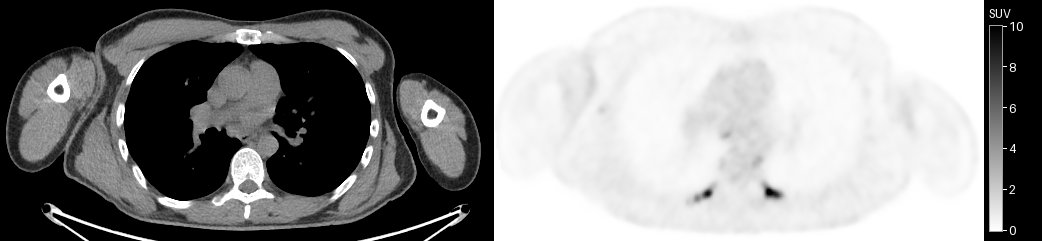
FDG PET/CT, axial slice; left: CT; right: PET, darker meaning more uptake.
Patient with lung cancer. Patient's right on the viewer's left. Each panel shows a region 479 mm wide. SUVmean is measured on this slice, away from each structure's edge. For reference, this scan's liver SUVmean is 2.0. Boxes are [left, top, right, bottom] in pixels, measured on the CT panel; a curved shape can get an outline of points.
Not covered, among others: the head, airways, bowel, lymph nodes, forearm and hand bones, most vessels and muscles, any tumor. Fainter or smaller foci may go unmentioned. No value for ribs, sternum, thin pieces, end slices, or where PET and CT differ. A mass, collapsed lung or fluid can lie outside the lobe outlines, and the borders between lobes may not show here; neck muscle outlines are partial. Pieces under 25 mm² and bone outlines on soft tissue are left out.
Chest.
Structures:
- Left lower lobe: [268, 127, 368, 195] and [286, 127, 293, 133]; SUVmean about 0.3, well below the liver
- Right lower lobe: [140, 131, 240, 200]; SUVmean about 0.4, well below the liver
- Left upper lobe: [249, 44, 370, 132]; SUVmean about 0.3, well below the liver
- Right upper lobe: [124, 42, 242, 164]; SUVmean about 0.3, well below the liver
- Aorta: [218, 67, 247, 96] and [257, 134, 277, 156]; SUVmean about 1.4, below the liver
- Pulmonary artery: outline 255,62 264,62 276,72 276,94 268,101 242,109 221,124 198,130 195,127 198,116 243,100 250,86 251,65; SUVmean about 1.3, below the liver
- Left deep back muscles: [252, 201, 297, 218]; SUVmean about 0.9
- Right deep back muscles: [203, 200, 242, 219]; SUVmean about 0.8
- Left humerus: [421, 99, 444, 126]; SUVmean about 0.3
- Right humerus: [48, 74, 69, 101]; SUVmean about 0.3
- Sternum: [234, 29, 262, 44]
- Vertebrae (parts of two levels): [213, 149, 274, 204] and [245, 205, 249, 216]; SUVmean about 1.6
- Right ribs: [126, 62, 140, 85] and [117, 107, 123, 127] and [119, 141, 127, 160] and [134, 168, 146, 188] and [160, 198, 191, 207]
- Left ribs: [340, 50, 357, 66] and [366, 86, 374, 103] and [370, 122, 377, 137] and [362, 148, 371, 167] and [330, 177, 353, 199]
There is a focus of increased uptake in the chest, left of the midline, next to the left lower lobe and the left deep back muscles (peak over SUV 10, where the scale ends), at [268, 182, 289, 199]. There is a focus of increased uptake in the chest, right of the midline, next to the right lower lobe and the spine (peak SUV 9.7 in this picture), at [199, 186, 219, 202].